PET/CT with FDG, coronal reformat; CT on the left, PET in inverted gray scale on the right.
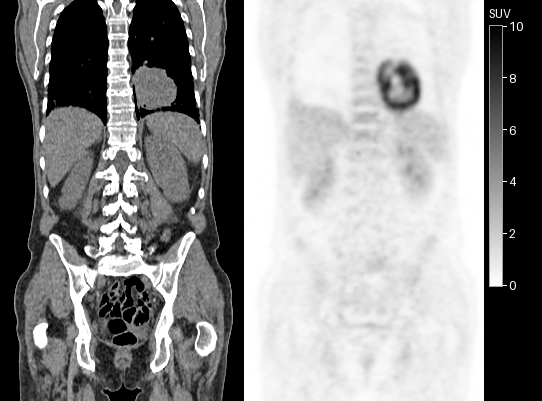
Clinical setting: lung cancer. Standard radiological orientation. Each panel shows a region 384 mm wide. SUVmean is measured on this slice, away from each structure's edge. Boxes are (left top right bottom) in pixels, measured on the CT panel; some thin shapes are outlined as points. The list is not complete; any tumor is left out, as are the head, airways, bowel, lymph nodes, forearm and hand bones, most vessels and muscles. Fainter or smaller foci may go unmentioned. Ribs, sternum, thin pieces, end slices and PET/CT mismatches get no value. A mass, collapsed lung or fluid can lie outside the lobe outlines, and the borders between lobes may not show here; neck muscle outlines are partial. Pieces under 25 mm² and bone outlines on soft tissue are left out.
The plane lies in the back part of the trunk.
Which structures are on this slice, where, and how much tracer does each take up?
Left kidney, (145 135 188 200), SUVmean about 2.4. The right kidney is at (59 152 92 207), SUVmean about 2.5. Liver, (45 107 102 186), SUVmean about 1.9. Left lower lobe, (164 62 198 121) and outline 128,45 157,59 150,65 146,59 140,59 131,70 131,56 and outline 134,94 135,100 139,108 142,111 148,112 147,115 139,117 138,119 136,115, SUVmean about 0.7. Right lower lobe, (46 17 106 123), SUVmean about 0.5. The left upper lobe is at (129 0 190 74), SUVmean about 0.6. Right upper lobe, (51 0 101 57), SUVmean about 0.5. The spleen is at (147 112 202 162), SUVmean about 2.1. Left deep back muscles: (129 199 150 235). Right deep back muscles: (92 212 108 222). Left gluteus maximus: (217 304 219 310). Right gluteus maximus, (25 285 40 323) and (44 379 48 387), SUVmean about 0.7. The left gluteus medius is at (181 240 219 321), SUVmean about 0.7. Right gluteus medius, (32 240 63 304), SUVmean about 0.6. Left iliacus: (164 244 176 258). Right iliacus at (64 242 78 259). Left ilium and ischium, outline 187,232 193,232 194,235 177,272 174,299 169,305 171,316 169,317 169,325 166,332 169,337 168,359 159,370 153,372 150,365 156,355 156,324 166,304 164,296 156,288 156,285 162,274 164,262 175,259 176,251, SUVmean about 1.4. Right ilium and ischium, outline 50,234 59,236 68,261 77,266 82,266 84,282 88,289 80,298 80,306 90,332 87,351 90,359 94,362 92,370 91,368 85,368 78,361 76,339 79,334 79,326 76,318 76,307 70,295 69,274 49,237, SUVmean about 1.3. Sacrum, (85 255 161 286), SUVmean about 1.5. Left femur (195 322 216 355): SUVmean about 0.5. The right femur is at (33 322 46 348). The left scapula is at outline 195,0 202,0 202,12 204,17 204,80 201,80 200,78 200,71 204,65 202,53 204,35 203,17 200,6. Right scapula at outline 36,0 53,0 53,1 47,1 42,6 42,8 39,13 39,20 37,22 37,27 35,34 35,42 37,47 37,61 36,62 37,76 36,78 34,78 35,62 33,60 35,60 37,57 37,51 35,48 35,43 34,42 34,30 35,29 35,24 37,21 37,15 38,14 38,4. Vertebrae (parts of 16 levels), (105 0 111 1) and (120 0 127 1) and (105 2 127 20) and (109 22 127 36) and (107 36 127 51) and (107 52 127 65) and (107 66 128 80) and (107 79 131 93) and (107 92 133 108) and (107 109 135 125) and (107 127 135 145) and (109 146 117 158) and (126 146 134 160) and (95 165 118 192) and (123 165 146 196) and (103 184 108 194) and (131 184 137 196) and (109 193 131 213) and (102 206 108 214) and (134 206 136 211) and (105 214 128 231) and (101 225 103 231) and (103 232 116 244) and (122 234 137 243) and (85 238 110 256) and (125 240 141 254), SUVmean about 1.8. The right ribs are at (98 2 105 8) and (55 6 63 14) and (49 21 55 29) and (46 37 51 46) and (46 54 50 63) and (45 73 48 85) and (43 97 45 111) and (40 126 43 140) and (103 150 106 158) and (40 156 44 168) and (44 186 47 196). Left ribs: (172 0 180 5) and (128 4 134 8) and (181 13 187 21) and (186 30 190 38) and (189 47 193 55) and (191 66 195 78) and (194 92 199 106) and (201 120 204 134) and (136 150 139 158) and (203 154 206 166) and (198 187 202 196) and (191 206 193 213).
An area of increased uptake lies in the left lung field, in or next to the left lower lobe, covering (129 58 177 113); peak SUV 8.9 in this picture.